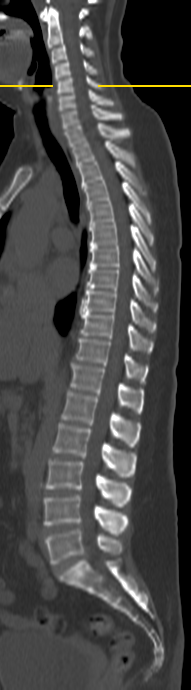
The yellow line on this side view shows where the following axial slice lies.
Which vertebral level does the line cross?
The line crosses the C5 vertebral body.
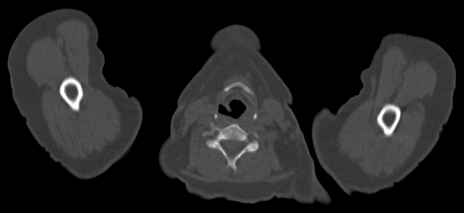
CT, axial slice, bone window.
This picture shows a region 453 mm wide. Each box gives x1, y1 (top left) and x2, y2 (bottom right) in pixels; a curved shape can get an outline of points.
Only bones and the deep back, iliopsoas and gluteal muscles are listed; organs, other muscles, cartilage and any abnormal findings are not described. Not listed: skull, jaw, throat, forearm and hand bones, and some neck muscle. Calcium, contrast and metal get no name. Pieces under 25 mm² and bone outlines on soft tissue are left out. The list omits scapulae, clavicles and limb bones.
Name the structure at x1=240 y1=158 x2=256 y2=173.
Left paraspinal muscles (part).
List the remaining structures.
C5: outline 211,124 220,128 236,124 248,133 247,140 220,139 220,147 231,158 246,145 257,144 257,149 241,153 234,161 234,170 228,166 224,153 206,144 208,139 218,135 216,129 213,135 203,135 211,130 and x1=252 y1=131 x2=257 y2=137